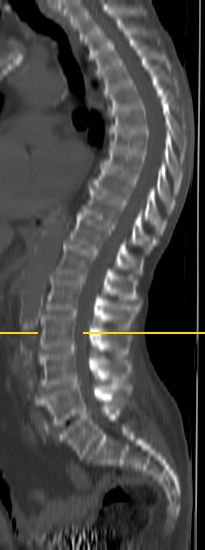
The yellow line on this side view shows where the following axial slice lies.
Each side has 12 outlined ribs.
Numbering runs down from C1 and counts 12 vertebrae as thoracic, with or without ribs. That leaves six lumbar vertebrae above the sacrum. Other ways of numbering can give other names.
Level: L3.
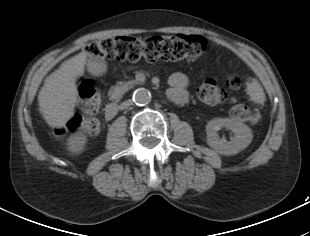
Axial CT, soft-tissue window.
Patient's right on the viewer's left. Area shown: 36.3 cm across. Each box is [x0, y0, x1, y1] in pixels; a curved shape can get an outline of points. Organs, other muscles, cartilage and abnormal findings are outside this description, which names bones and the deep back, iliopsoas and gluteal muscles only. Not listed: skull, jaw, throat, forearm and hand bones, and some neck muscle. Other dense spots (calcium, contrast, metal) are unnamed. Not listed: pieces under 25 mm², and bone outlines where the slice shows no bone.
On this slice:
- L3 vertebra: outline 145,109 156,111 162,116 165,135 170,143 188,149 172,150 166,161 161,152 156,150 152,155 152,177 149,160 144,154 139,159 132,154 112,158 132,145 132,119
- Left deep back muscles: [159, 155, 212, 195]
- Right deep back muscles: [96, 160, 147, 197]
- Left psoas: [169, 115, 192, 145]
- Right psoas: [107, 118, 125, 150]
- Right rib: [55, 159, 64, 165]